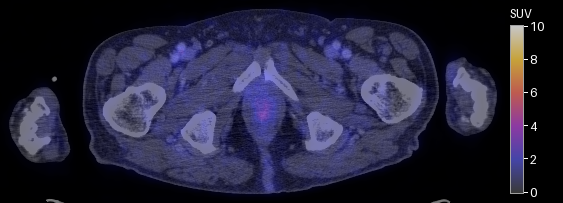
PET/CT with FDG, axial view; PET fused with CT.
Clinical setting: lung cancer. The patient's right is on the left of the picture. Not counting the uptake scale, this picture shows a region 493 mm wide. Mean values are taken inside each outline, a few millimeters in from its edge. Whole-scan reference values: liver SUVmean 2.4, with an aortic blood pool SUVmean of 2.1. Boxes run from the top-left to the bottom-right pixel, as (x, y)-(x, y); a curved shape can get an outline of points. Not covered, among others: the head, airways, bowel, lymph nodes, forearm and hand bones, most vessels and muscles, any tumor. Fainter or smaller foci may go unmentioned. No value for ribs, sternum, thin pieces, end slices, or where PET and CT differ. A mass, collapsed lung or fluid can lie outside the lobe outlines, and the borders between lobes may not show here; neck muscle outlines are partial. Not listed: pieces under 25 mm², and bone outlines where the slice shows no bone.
Pelvis.
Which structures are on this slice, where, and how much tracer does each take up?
The left gluteus maximus is at (285, 129)-(398, 176), mean SUV 0.8. The right gluteus maximus is at (122, 138)-(249, 182), mean SUV 0.8. Left iliopsoas muscle (351, 57)-(375, 76): mean SUV 1.0. The right iliopsoas muscle is at (144, 58)-(170, 79), mean SUV 1.1. Left ischium (305, 112)-(341, 149): mean SUV 1.1. Left pubis: outline (270, 58) (276, 72) (292, 87) (298, 102) (288, 99) (270, 80) (265, 79) (265, 66). The right ischium is at (182, 110)-(215, 153), mean SUV 1.1. The right pubis is at (233, 61)-(260, 92). The left femur is at (361, 74)-(421, 123), mean SUV 0.7. The right femur is at (103, 82)-(166, 136), mean SUV 0.7.